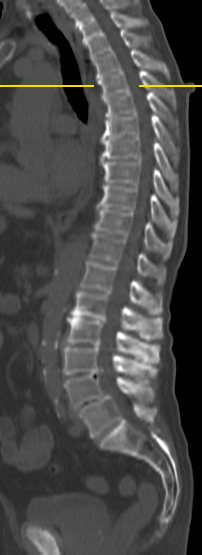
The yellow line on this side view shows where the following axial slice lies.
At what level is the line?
The slice is at T5.
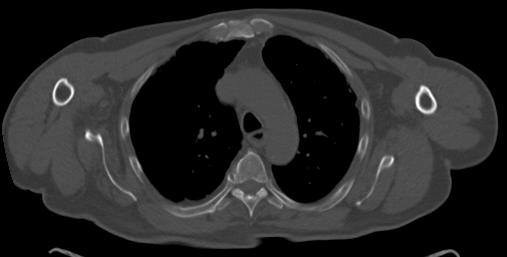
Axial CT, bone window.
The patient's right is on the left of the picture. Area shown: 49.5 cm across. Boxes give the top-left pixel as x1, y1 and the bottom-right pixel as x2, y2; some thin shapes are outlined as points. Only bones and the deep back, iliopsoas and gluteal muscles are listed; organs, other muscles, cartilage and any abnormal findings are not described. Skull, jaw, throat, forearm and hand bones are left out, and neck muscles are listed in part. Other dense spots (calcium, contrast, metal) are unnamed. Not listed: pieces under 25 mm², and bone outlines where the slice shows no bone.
[{"structure": "T5 vertebra", "location": "x1=234 y1=150 x2=267 y2=183 and x1=232 y1=192 x2=265 y2=215"}, {"structure": "part of T6", "location": "x1=269 y1=198 x2=282 y2=207 and x1=218 y1=199 x2=228 y2=209 and x1=257 y1=188 x2=267 y2=194 and x1=234 y1=188 x2=242 y2=192"}, {"structure": "left 3rd rib", "location": "x1=318 y1=44 x2=351 y2=75"}, {"structure": "left 4th rib", "location": "x1=361 y1=99 x2=370 y2=120"}, {"structure": "left 5th rib", "location": "x1=357 y1=135 x2=367 y2=158"}, {"structure": "left 6th rib", "location": "outline 352,179 347,194 323,211 288,207 266,186 268,180 276,190 301,205 320,205"}, {"structure": "right 3rd rib", "location": "x1=131 y1=67 x2=153 y2=95"}, {"structure": "right 4th rib", "location": "x1=121 y1=118 x2=128 y2=138"}, {"structure": "right 5th rib", "location": "x1=129 y1=156 x2=142 y2=181"}, {"structure": "right 6th rib", "location": "outline 231,180 232,188 211,212 181,217 166,209 202,205 215,197"}, {"structure": "sternum", "location": "x1=221 y1=21 x2=254 y2=40"}, {"structure": "left humerus", "location": "x1=414 y1=84 x2=436 y2=114"}, {"structure": "right humerus", "location": "x1=52 y1=77 x2=74 y2=106"}, {"structure": "left scapula", "location": "outline 386,153 393,156 391,165 380,171 370,194 357,204 357,201 362,199 369,191 379,162"}, {"structure": "right scapula", "location": "outline 86,129 100,134 105,164 109,173 121,187 130,191 135,199 113,183 103,162 102,149 96,141 90,141 85,137"}, {"structure": "left deep back muscles", "location": "x1=257 y1=202 x2=285 y2=220"}, {"structure": "right deep back muscles", "location": "x1=217 y1=201 x2=247 y2=221"}]